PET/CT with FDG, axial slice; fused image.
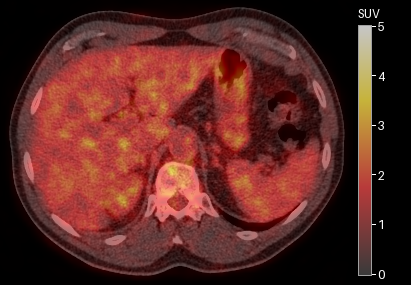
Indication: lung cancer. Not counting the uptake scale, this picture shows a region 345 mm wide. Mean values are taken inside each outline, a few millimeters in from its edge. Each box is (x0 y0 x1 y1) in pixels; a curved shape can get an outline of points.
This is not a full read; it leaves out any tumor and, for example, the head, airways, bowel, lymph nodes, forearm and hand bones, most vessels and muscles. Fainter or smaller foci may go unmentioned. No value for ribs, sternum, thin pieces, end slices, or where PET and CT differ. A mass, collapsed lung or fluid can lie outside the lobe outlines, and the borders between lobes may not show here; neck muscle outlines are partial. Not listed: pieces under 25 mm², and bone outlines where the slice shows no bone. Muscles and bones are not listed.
The slice passes through the abdomen.
Outlined structures:
Left adrenal gland: (212 153 220 166)
Right adrenal gland: (136 151 149 167)
Right kidney: (104 173 142 215); SUVmean about 2.3, above the liver
Liver: (30 42 223 229); SUVmean about 1.9
Left lower lobe: (226 216 274 229)
Spleen: (227 139 319 221); SUVmean about 1.9, similar to the liver
Stomach: (213 48 251 147); SUVmean about 1.8, similar to the liver
Aorta: (169 133 197 160); SUVmean about 1.7, similar to the liver
Inferior vena cava: (139 134 162 150); SUVmean about 1.6, below the liver
Portal and splenic vein: (98 113 138 130) and (258 154 269 164); SUVmean about 1.6, below the liver